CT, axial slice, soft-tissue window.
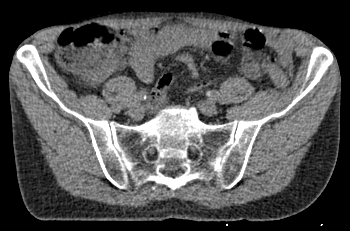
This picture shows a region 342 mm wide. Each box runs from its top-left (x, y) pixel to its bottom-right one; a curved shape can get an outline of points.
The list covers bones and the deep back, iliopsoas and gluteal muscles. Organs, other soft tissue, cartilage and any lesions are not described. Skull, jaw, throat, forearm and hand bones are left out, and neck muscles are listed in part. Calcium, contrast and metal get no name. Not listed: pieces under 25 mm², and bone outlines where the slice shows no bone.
Pelvic level.
| Structure | Location |
|---|---|
| left ilium | outline (315, 47) (326, 48) (331, 53) (331, 64) (317, 83) (285, 113) (260, 125) (240, 180) (231, 187) (222, 187) (219, 165) (232, 146) (239, 122) (257, 120) (283, 110) (303, 89) |
| right ilium | outline (24, 45) (34, 45) (49, 84) (65, 104) (90, 119) (106, 120) (111, 124) (111, 141) (125, 168) (125, 187) (113, 184) (102, 170) (89, 128) (47, 95) (18, 58) (16, 53) |
| sacrum | (112, 108) to (235, 189) |
| left deep back muscles | (182, 184) to (214, 203) |
| right deep back muscles | (135, 184) to (168, 203) |
| left gluteus maximus | outline (299, 150) (303, 151) (302, 160) (282, 187) (240, 203) (226, 200) (232, 191) (252, 177) (265, 173) (284, 157) |
| right gluteus maximus | outline (42, 147) (54, 151) (73, 170) (125, 194) (128, 201) (110, 203) (73, 192) (53, 172) (42, 155) |
| left gluteus medius | outline (327, 77) (334, 80) (334, 93) (312, 132) (294, 146) (275, 153) (263, 169) (250, 169) (253, 148) (263, 131) (302, 107) |
| right gluteus medius | outline (18, 77) (26, 80) (44, 102) (88, 140) (95, 159) (91, 169) (76, 166) (39, 135) (19, 96) |
| right gluteus minimus | (27, 76) to (48, 99) |
| left iliopsoas | (218, 65) to (306, 118) |
| right iliopsoas | (47, 67) to (135, 118) |